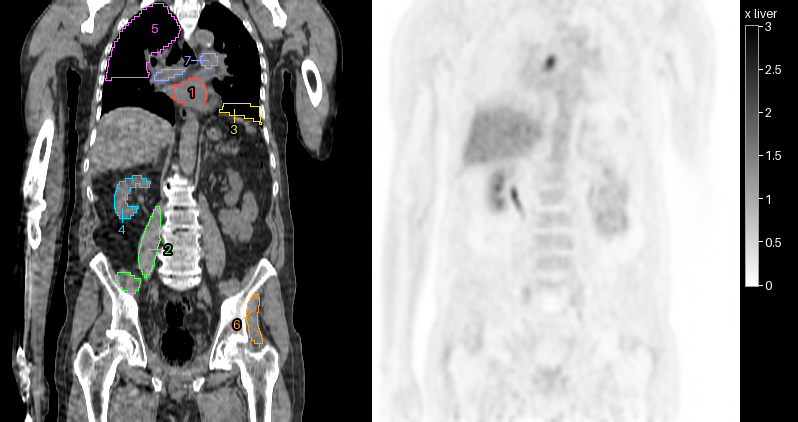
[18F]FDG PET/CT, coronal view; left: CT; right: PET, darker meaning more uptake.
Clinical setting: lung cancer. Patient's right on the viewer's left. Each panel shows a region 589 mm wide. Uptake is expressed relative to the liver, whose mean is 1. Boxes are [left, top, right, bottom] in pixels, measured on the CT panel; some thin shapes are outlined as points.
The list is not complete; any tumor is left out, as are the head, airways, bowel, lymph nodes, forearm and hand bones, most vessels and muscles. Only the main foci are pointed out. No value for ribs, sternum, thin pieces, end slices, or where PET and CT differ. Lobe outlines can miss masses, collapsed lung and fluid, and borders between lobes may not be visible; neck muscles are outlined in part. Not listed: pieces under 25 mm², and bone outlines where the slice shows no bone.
The plane lies in the middle of the trunk.
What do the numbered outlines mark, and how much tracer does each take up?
1: left atrium, mean uptake 0.7 times the liver's
2: right iliopsoas, mean uptake 0.3 times the liver's
3: left lower lobe, mean uptake 0.1 times the liver's
4: right kidney, mean uptake 1.0 times the liver's
5: right upper lobe, mean uptake 0.3 times the liver's
6: left gluteus minimus, mean uptake 0.2 times the liver's
7: pulmonary artery, mean uptake 0.6 times the liver's
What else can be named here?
Left adrenal gland: [203, 144, 209, 158]
Right adrenal gland: [152, 150, 160, 165]
Left kidney: [224, 169, 243, 205]
Liver: [89, 106, 168, 174]; here 1.0 times the whole liver's mean
Right lower lobe: [102, 91, 173, 124]; mean uptake 0.5 times the liver's
Right middle lobe: [103, 78, 154, 102]; mean uptake 0.3 times the liver's
Left upper lobe: [199, 3, 260, 105]; mean uptake 0.2 times the liver's
Pancreas: [222, 147, 237, 155]
Spleen: [236, 119, 254, 130]
Stomach: [207, 131, 220, 140]
Aorta: [179, 113, 198, 174] and [196, 31, 214, 46]; mean uptake 0.7 times the liver's
Left iliac vein: [201, 284, 210, 305]
Inferior vena cava: [161, 125, 171, 146]
Portal and splenic vein: [215, 144, 220, 149]
Left gluteus medius: [262, 278, 285, 352]; mean uptake 0.2 times the liver's
Right gluteus medius: [70, 272, 97, 352]; mean uptake 0.3 times the liver's
Right gluteus minimus: [87, 288, 112, 346]; mean uptake 0.4 times the liver's
Left psoas: [200, 197, 223, 274]; mean uptake 0.2 times the liver's
Left iliopsoas: [221, 272, 252, 299]; mean uptake 0.2 times the liver's
Left ilium and acetabulum: outline 262,259 267,259 275,274 271,274 267,280 264,280 260,287 249,297 244,319 245,333 247,334 246,343 236,343 235,346 231,346 227,350 229,368 210,368 210,356 221,327 221,306 225,300 235,297 236,294 240,294 241,291 248,287; mean uptake 0.2 times the liver's
Left inferior pubic (ischiopubic) ramus: [193, 378, 203, 390]
Right ilium and acetabulum: outline 99,253 104,256 107,271 112,280 134,300 137,309 136,321 146,356 146,365 131,365 130,359 133,355 131,347 127,343 123,343 122,340 115,340 114,337 109,337 108,331 111,330 113,318 112,300 105,284 97,277 90,265 92,259 98,256; mean uptake 0.2 times the liver's
Right inferior pubic (ischiopubic) ramus: [152, 378, 160, 390]
Sacrum: [163, 278, 198, 290]
Left femur: [224, 341, 278, 421]; mean uptake 0.1 times the liver's
Right femur: [74, 338, 132, 421]; mean uptake 0.2 times the liver's
Left humerus: [302, 59, 322, 105]; mean uptake 0.1 times the liver's
Right humerus: [24, 119, 53, 212]; mean uptake 0.2 times the liver's
Left scapula: [262, 0, 285, 27]; mean uptake 0.2 times the liver's
Right scapula: outline 87,0 110,0 110,2 106,2 105,5 101,5 100,8 96,9 91,33 88,30 81,30 81,25 89,18; mean uptake 0.3 times the liver's
Vertebrae (parts of 8 levels): [174, 0, 195, 5] and [177, 6, 198, 24] and [182, 22, 194, 37] and [171, 175, 185, 187] and [167, 188, 195, 205] and [166, 209, 198, 227] and [163, 234, 199, 249] and [161, 253, 199, 274]; mean uptake 0.5 times the liver's
Right ribs: [141, 0, 153, 8] and [171, 6, 175, 12] and [118, 19, 127, 30] and [106, 44, 110, 52] and [101, 59, 105, 71] and [99, 75, 103, 83] and [97, 91, 101, 102] and [97, 106, 100, 118] and [91, 131, 94, 146] and [84, 159, 87, 171] and [87, 188, 91, 199]
Left ribs: [219, 0, 228, 5] and [199, 3, 204, 8] and [243, 22, 251, 30] and [257, 44, 262, 52] and [260, 56, 265, 68] and [261, 72, 266, 83] and [260, 88, 264, 99] and [260, 106, 264, 118] and [264, 128, 268, 140] and [271, 153, 275, 168] and [273, 181, 278, 196]
On PET there is increased uptake at [141, 194, 143, 196], in or next to the right kidney (peak uptake 2.2 times the liver's mean).
Focal uptake in the chest, near the midline, next to the pulmonary artery, at [174, 56, 182, 65]: peak uptake 2.2 times the liver's mean.